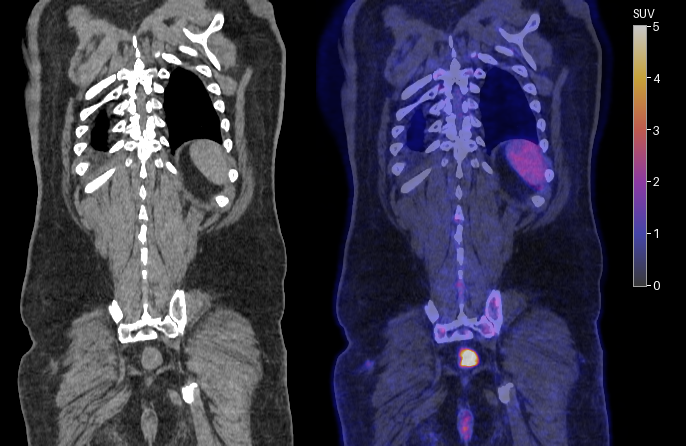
18F-FDG PET/CT, coronal view; left: CT; right: fused PET/CT.
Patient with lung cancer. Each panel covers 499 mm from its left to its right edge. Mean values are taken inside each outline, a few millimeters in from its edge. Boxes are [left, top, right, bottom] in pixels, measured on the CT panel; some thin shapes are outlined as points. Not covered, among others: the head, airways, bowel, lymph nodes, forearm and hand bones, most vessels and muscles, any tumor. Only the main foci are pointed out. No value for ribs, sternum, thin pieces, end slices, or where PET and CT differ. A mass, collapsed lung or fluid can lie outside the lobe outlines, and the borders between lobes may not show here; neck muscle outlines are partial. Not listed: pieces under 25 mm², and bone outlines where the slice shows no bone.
The plane lies in the back part of the trunk.
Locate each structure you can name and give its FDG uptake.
| Structure | Location | Uptake |
|---|---|---|
| left lower lobe | [164, 66, 219, 151] | SUVmean 0.6 |
| right lower lobe | [92, 110, 107, 148] | - |
| spleen | [190, 140, 226, 184] | SUVmean 1.8 |
| left deep back muscles | [146, 163, 196, 317] and [141, 31, 163, 65] | SUVmean 0.5 |
| right deep back muscles | [83, 154, 140, 323] and [109, 42, 133, 74] | SUVmean 0.6 |
| left gluteus maximus | [187, 310, 258, 445] | SUVmean 0.5 |
| right gluteus maximus | [59, 306, 125, 440] | SUVmean 0.5 |
| left gluteus medius | [189, 289, 212, 310] | SUVmean 0.3 |
| left ilium | [169, 289, 185, 333] | SUVmean 1.3 |
| left ischium | [183, 383, 196, 403] | SUVmean 0.5 |
| right ilium | [109, 301, 121, 321] | SUVmean 0.7 |
| sacrum | [118, 306, 176, 342] | SUVmean 1.1 |
| left scapula | outline 218,14 222,17 221,25 219,29 211,32 206,38 207,50 216,59 217,67 205,53 202,45 191,41 184,30 193,35 201,35 208,29 214,17 | SUVmean 0.9 |
| vertebrae (parts of 14 levels) | [133, 37, 135, 44] and [135, 49, 139, 57] and [155, 54, 157, 57] and [133, 59, 143, 71] and [117, 68, 156, 85] and [141, 80, 150, 93] and [122, 82, 135, 95] and [128, 101, 134, 114] and [146, 103, 150, 113] and [123, 117, 139, 141] and [146, 117, 154, 139] and [124, 136, 160, 158] and [126, 159, 130, 165] and [155, 159, 162, 167] and [140, 161, 145, 177] and [140, 185, 145, 197] and [139, 206, 145, 218] and [139, 226, 145, 240] and [141, 248, 145, 263] and [143, 271, 145, 277] | SUVmean 0.9 |
| right ribs | outline 111,75 115,75 113,81 104,86 92,97 86,99 86,94 92,87 and [105, 86, 121, 100] and [114, 100, 127, 114] and [80, 105, 97, 120] and [113, 121, 125, 132] and [76, 126, 86, 137] and [110, 140, 123, 151] and [74, 143, 84, 155] and [76, 164, 86, 174] and outline 110,170 112,170 111,174 95,190 85,190 86,185 103,175 105,171 | - |
| left ribs | [180, 47, 195, 55] and [163, 54, 179, 64] and [197, 66, 210, 76] and [158, 68, 168, 78] and [153, 82, 162, 92] and [208, 84, 219, 93] and [152, 98, 160, 107] and [214, 101, 223, 113] and [154, 115, 163, 127] and [221, 119, 228, 130] and [160, 136, 167, 146] and [224, 140, 231, 151] and [166, 163, 174, 172] and [230, 170, 236, 181] and [216, 196, 227, 205] | - |
There is increased uptake outside the named organs at [145, 350, 160, 365] (peak above SUV 5, the top of the scale).